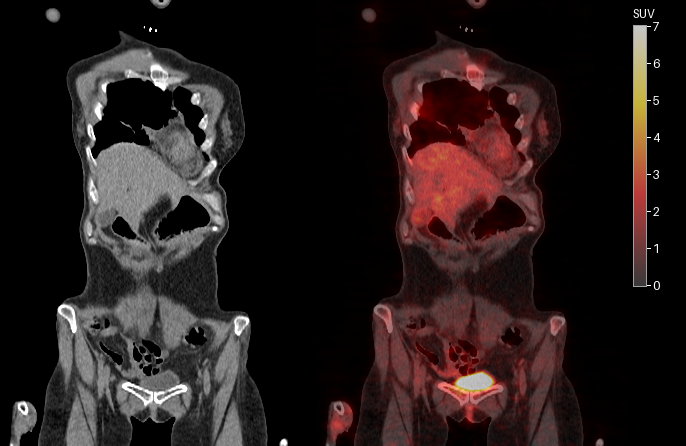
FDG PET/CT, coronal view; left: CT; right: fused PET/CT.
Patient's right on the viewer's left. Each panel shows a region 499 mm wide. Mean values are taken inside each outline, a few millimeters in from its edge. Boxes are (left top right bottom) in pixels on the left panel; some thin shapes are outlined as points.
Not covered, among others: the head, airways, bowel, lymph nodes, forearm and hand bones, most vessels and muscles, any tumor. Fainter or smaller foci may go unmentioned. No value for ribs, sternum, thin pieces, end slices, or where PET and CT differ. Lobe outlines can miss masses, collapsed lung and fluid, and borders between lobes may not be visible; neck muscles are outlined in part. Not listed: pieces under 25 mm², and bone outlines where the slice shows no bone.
The plane lies in the front part of the trunk.
| Structure | Location | Uptake |
|---|---|---|
| urinary bladder | (140 371 178 389) | peak above SUV 7, the top of the scale |
| gallbladder | (96 208 114 226) | SUVmean 2.4, similar to the liver |
| liver | (97 142 185 229) | SUVmean 2.4 |
| right lower lobe | (93 144 102 155) | - |
| right middle lobe | (94 109 167 145) | SUVmean 0.9, well below the liver |
| left upper lobe | (174 88 203 143) | SUVmean 0.6, well below the liver |
| right upper lobe | (108 81 175 119) | SUVmean 0.8, well below the liver |
| stomach | (161 193 210 235) and (112 217 144 244) | SUVmean 0.5, well below the liver |
| right ventricle | (172 135 190 158) | - |
| right external iliac or femoral artery | (97 358 103 393) | - |
| right external iliac or femoral vein | (103 365 109 387) | - |
| right gluteus minimus | (65 324 67 329) | - |
| left iliopsoas | (216 343 232 379) | SUVmean 0.9 |
| right iliopsoas | (75 335 95 381) | SUVmean 0.9 |
| left pubic bone | (154 384 185 404) | SUVmean 1.9 |
| left ilium | (233 315 248 334) | SUVmean 1.2 |
| right pubic bone | (122 382 152 406) | SUVmean 2.6 |
| right ilium | (58 304 75 333) | SUVmean 1.1 |
| sternum | (150 64 167 89) | - |
| right ribs | (126 71 130 78) and (102 84 106 93) and (96 105 102 119) and (88 126 95 140) and (86 146 95 162) and (90 184 95 194) | - |
| left ribs | (193 94 199 102) and (200 116 206 128) and (212 161 215 166) | - |